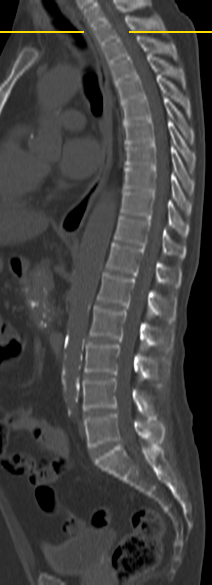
The yellow line on this side view shows where the following axial slice lies.
The line runs through the body of T2.
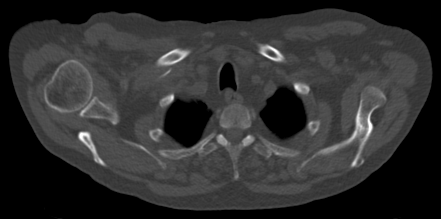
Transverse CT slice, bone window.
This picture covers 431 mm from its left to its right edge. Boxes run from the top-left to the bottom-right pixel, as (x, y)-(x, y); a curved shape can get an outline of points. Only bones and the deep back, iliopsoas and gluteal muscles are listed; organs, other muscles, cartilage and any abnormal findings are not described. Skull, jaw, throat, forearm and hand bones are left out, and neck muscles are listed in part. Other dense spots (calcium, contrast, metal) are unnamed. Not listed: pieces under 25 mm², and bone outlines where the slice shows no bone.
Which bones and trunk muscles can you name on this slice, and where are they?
T2 vertebra: (219, 104)-(251, 128) and outline (252, 138) (254, 140) (242, 147) (238, 154) (235, 164) (238, 176) (235, 179) (232, 158) (226, 146) (221, 143) (229, 143) (235, 146). The part of T3 is at (254, 144)-(271, 157) and (199, 143)-(216, 156) and (216, 134)-(226, 143) and (243, 135)-(251, 140). Left 1st rib: (293, 83)-(309, 94). The left 2nd rib is at (307, 121)-(318, 134). Left 3rd rib: (264, 141)-(298, 156). The right 1st rib is at (159, 94)-(174, 106). Right 2nd rib: (150, 129)-(163, 140). Right 3rd rib: outline (212, 134) (214, 136) (200, 150) (186, 156) (173, 159) (159, 153) (159, 151) (190, 148). Left clavicle: (260, 45)-(287, 63). Right clavicle: (154, 49)-(188, 68). Right humerus: (43, 60)-(93, 114). Left scapula at outline (369, 85) (379, 89) (385, 101) (370, 115) (373, 133) (362, 152) (363, 161) (351, 165) (359, 147) (357, 142) (352, 142) (329, 155) (318, 155) (303, 165) (312, 154) (351, 135) (361, 93). Right scapula at (78, 95)-(118, 123) and outline (82, 131) (90, 133) (103, 164) (97, 162) (90, 151) (77, 139) (77, 134) and (159, 161)-(166, 168). The left deep back muscles are at (241, 151)-(269, 177). Right deep back muscles: (196, 151)-(229, 179).